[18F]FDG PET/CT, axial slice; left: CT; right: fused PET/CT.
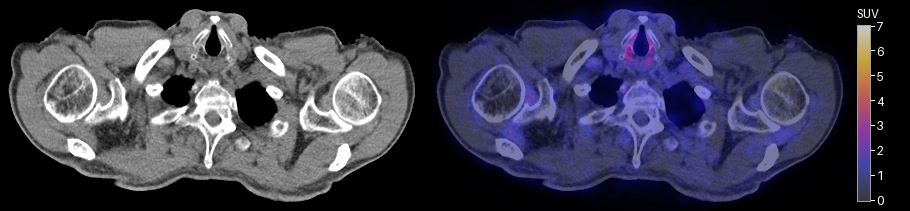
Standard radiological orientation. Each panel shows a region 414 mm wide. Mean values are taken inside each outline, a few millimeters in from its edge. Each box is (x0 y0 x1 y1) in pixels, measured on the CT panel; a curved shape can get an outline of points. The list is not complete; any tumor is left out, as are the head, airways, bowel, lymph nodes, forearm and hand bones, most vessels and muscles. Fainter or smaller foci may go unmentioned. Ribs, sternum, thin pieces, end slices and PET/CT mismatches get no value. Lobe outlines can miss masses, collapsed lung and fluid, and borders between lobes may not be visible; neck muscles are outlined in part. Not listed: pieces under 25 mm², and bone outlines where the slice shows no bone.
The slice passes through the thoracic inlet.
| Structure | Location | Uptake |
|---|---|---|
| upper lobe of the left lung | (237 83 273 125) | mean SUV 0.7 |
| upper lobe of the right lung | (162 77 190 105) | - |
| left lobe of the thyroid | (228 50 236 66) | - |
| right lobe of the thyroid | (189 48 195 59) | - |
| left paraspinal muscles | (216 137 243 163) | mean SUV 0.7 |
| right paraspinal muscles | (174 127 204 159) | mean SUV 0.9 |
| left clavicle | (254 46 284 77) | mean SUV 0.6 |
| right clavicle | outline 160,39 169,40 169,45 139,84 135,77 137,66 150,46 | mean SUV 0.5 |
| left humerus | (333 72 380 125) | mean SUV 0.4 |
| right humerus | (44 65 96 122) | mean SUV 0.5 |
| left scapula | (300 99 353 133) and (330 144 350 170) | mean SUV 0.7 |
| right scapula | (83 82 127 123) and (67 139 93 159) | mean SUV 0.9 |
| vertebrae (parts of three levels) | (196 81 230 105) and outline 197,106 227,106 230,120 235,124 235,129 222,134 213,146 210,166 205,165 207,140 204,132 198,126 179,126 176,123 and (237 138 249 148) | mean SUV 1.2 |
| right ribs | (147 84 163 96) and (153 109 184 123) | - |
| left ribs | (267 86 281 99) and (231 99 236 109) and (270 121 287 136) | - |